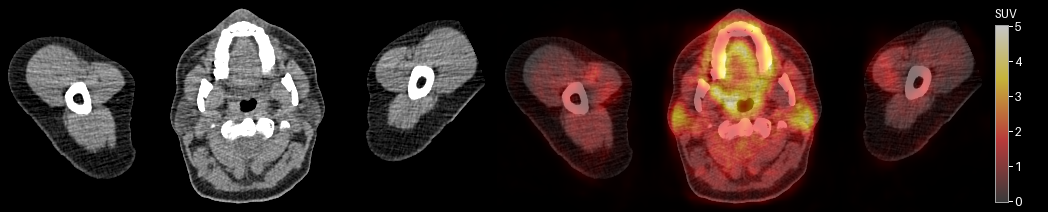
FDG PET/CT, axial view; left: CT; right: fused PET/CT.
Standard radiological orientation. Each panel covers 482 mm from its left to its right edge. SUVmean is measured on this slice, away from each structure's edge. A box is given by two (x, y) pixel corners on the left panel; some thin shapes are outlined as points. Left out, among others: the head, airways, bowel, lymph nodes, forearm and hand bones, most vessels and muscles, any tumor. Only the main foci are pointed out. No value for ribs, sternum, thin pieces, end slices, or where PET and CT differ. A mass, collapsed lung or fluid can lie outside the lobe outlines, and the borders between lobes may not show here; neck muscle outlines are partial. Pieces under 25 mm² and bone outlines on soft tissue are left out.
Level of the upper cervical spine.
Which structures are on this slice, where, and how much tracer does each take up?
Left humerus (408, 65)-(433, 100): mean SUV 0.8. Right humerus, (66, 82)-(90, 114), mean SUV 1.0. Cervical vertebrae (parts of two levels): (258, 118)-(274, 136) and (233, 118)-(254, 134) and (222, 121)-(231, 136) and (281, 121)-(289, 128).
A focus of increased uptake lies at the level of the upper neck, right of the midline, in front of the spine, at (218, 89)-(240, 107); SUV up to 4.6 here. There is a focus of increased uptake at the level of the upper neck, over 4 cm in front of the spine, near the midline (SUV up to 4.3 here), at (242, 47)-(248, 55).